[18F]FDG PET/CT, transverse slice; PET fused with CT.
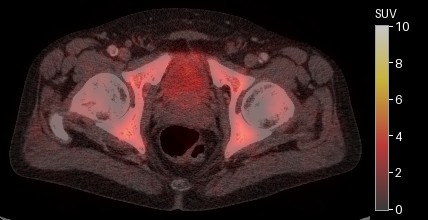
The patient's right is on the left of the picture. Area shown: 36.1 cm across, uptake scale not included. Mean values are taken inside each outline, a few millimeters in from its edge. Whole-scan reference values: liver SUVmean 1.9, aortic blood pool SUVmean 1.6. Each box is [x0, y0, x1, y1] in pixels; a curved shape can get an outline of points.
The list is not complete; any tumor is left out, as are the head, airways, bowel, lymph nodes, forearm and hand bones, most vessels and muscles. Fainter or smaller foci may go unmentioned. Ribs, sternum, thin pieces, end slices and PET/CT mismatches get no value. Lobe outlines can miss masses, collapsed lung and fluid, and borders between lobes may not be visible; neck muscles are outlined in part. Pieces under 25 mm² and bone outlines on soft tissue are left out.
Pelvic level.
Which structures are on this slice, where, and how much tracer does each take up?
Anatomy and uptake:
- Urinary bladder: [162, 57, 212, 101]; peak SUV 4.0 in this picture
- Left femoral artery: [259, 53, 268, 61]
- Right femoral artery: [108, 45, 118, 55]
- Left femoral vein: [245, 55, 256, 66]
- Right femoral vein: [119, 47, 130, 60]
- Left gluteus maximus: outline 331,139 338,139 341,154 330,163 268,175 225,194 214,195 206,191 209,182 246,162 318,147; SUVmean 0.6
- Right gluteus maximus: outline 35,133 62,147 99,153 141,168 156,179 158,189 149,194 79,167 38,166 28,157 29,141; SUVmean 0.6
- Left gluteus medius: [306, 133, 324, 144]
- Right gluteus medius: [40, 107, 53, 132]
- Left gluteus minimus: [302, 107, 310, 121]
- Left iliopsoas: [262, 58, 296, 87]; SUVmean 0.8
- Right iliopsoas: [77, 51, 111, 69]; SUVmean 0.8
- Left hip bone around the acetabulum: outline 209,61 254,79 239,93 234,106 249,122 268,128 270,132 267,137 240,147 227,158 225,150 231,138 229,93 225,87 214,83; SUVmean 3.0
- Right hip bone around the acetabulum: outline 165,55 168,60 161,78 158,83 149,84 142,96 139,135 144,151 140,152 97,124 122,115 135,104 134,90 123,78 122,71 134,70; SUVmean 3.0
- Coccyx or lowest sacrum: [174, 179, 185, 189]
- Left femur: [241, 81, 294, 130]; SUVmean 1.2
- Right femur: [64, 73, 129, 122] and [51, 115, 67, 139]; SUVmean 1.3